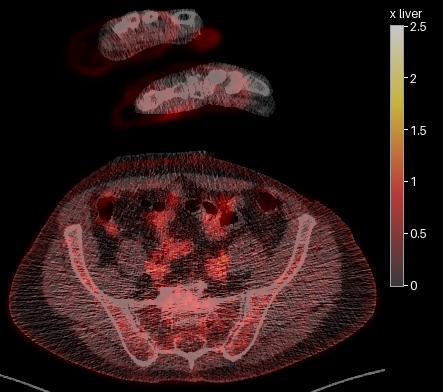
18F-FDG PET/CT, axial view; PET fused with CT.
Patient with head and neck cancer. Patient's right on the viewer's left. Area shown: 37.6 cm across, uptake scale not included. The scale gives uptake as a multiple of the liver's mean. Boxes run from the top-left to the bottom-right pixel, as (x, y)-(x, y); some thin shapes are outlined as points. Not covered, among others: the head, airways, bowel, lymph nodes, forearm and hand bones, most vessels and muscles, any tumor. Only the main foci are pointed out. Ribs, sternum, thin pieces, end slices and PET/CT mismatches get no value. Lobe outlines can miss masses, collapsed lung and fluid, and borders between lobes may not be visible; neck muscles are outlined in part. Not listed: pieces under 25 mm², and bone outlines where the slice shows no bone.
Pelvis.
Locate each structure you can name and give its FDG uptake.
Left iliac artery at (220, 253)-(226, 261). Right iliac artery: (146, 262)-(155, 273). Left iliac vein (209, 262)-(228, 279): mean uptake 0.9 times the liver's. Right iliac vein: (150, 266)-(163, 279). Left deep back muscles: (200, 356)-(222, 367). Right deep back muscles, (159, 356)-(186, 370), mean uptake 0.3 times the liver's. Left gluteus maximus outline (317, 309) (325, 309) (325, 318) (299, 341) (259, 361) (250, 359) (264, 340): mean uptake 0.3 times the liver's. The right gluteus maximus is at outline (73, 325) (114, 346) (125, 357) (125, 364) (115, 364) (96, 353) (72, 332) (70, 326), mean uptake 0.2 times the liver's. Left gluteus medius, outline (323, 235) (333, 240) (337, 252) (337, 284) (333, 293) (307, 305) (277, 327) (264, 330) (264, 322) (273, 306) (309, 270), mean uptake 0.3 times the liver's. The right gluteus medius is at outline (49, 252) (60, 262) (75, 290) (108, 319) (114, 335) (101, 335) (88, 325) (62, 315) (45, 299) (41, 269), mean uptake 0.3 times the liver's. Left gluteus minimus: outline (314, 229) (317, 229) (317, 239) (311, 264) (302, 278) (289, 285) (293, 277) (300, 271) (309, 253) (310, 235). The right gluteus minimus is at outline (61, 245) (64, 245) (68, 251) (69, 264) (86, 293) (76, 288) (67, 278) (59, 251). Left iliopsoas, (226, 218)-(299, 285), mean uptake 0.3 times the liver's. Right iliopsoas (84, 235)-(146, 295): mean uptake 0.2 times the liver's. Left ilium, outline (304, 214) (313, 217) (316, 223) (309, 233) (301, 266) (273, 298) (246, 352) (233, 361) (225, 357) (243, 317) (245, 293) (265, 286) (281, 273) (297, 243) (298, 218), mean uptake 0.5 times the liver's. The right ilium is at outline (76, 223) (81, 229) (84, 262) (93, 280) (113, 297) (128, 299) (134, 324) (145, 338) (148, 354) (154, 359) (148, 365) (135, 362) (128, 354) (106, 309) (77, 277) (64, 236) (65, 229), mean uptake 0.5 times the liver's. The sacrum is at (129, 286)-(243, 367) and (192, 282)-(205, 293), mean uptake 0.5 times the liver's.